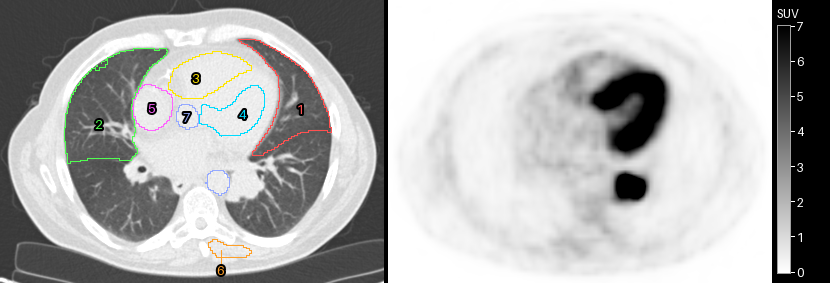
[18F]FDG PET/CT, axial slice (lung window); left: CT; right: PET, darker meaning more uptake.
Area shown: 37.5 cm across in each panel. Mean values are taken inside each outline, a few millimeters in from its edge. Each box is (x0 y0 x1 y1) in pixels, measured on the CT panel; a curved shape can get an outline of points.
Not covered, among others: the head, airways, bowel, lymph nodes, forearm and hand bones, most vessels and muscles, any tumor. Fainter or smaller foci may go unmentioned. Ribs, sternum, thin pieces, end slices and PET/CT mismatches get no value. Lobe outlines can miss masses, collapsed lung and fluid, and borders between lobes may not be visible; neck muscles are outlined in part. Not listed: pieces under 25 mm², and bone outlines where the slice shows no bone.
Chest.
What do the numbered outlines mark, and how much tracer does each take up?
1: left upper lobe, SUVmean 0.6
2: right middle lobe, SUVmean 0.4
3: right ventricle, SUVmean 2.4
4: left ventricle, SUVmean 5.0
5: right atrium, SUVmean 1.4
6: left deep back muscles, SUVmean 0.9
7: aorta, SUVmean 1.3
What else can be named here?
Left lower lobe: (225 131 331 237); SUVmean 0.5
Right lower lobe: (68 159 178 241); SUVmean 0.5
Right upper lobe: (96 61 106 69)
Myocardium: outline 252,70 266,74 274,82 277,90 274,116 260,140 251,146 228,146 222,136 240,136 258,123 265,107 264,90 258,84 250,84 220,109 202,103 201,99 239,74; above SUV 7, the top of the scale
Left atrium: (152 130 217 175); SUVmean 1.4
Right deep back muscles: (153 241 198 260); SUVmean 1.4
Right scapula: (41 166 55 192)
Sternum: (170 30 202 45)
Vertebrae (parts of two levels): (170 187 234 246) and (199 241 207 255); SUVmean 1.6
Right ribs: outline 115,40 118,40 120,48 88,69 64,101 65,88 73,74 102,45 and (58 161 72 201) and outline 82,216 86,216 95,222 106,233 107,238 120,247 118,249 102,241 88,229 82,220 and outline 180,216 183,219 182,223 174,227 166,242 149,249 139,249 141,245 146,244
Left ribs: outline 272,38 303,59 314,73 310,73 297,61 293,60 291,56 272,46 270,44 and (330 105 340 138) and (322 161 337 200) and outline 232,227 239,233 251,234 258,238 274,239 289,234 292,234 292,237 291,240 278,246 261,246 242,240
There is a focus of increased uptake in the chest, left of the midline, next to the left lower lobe and the aorta (peak above SUV 7, the top of the scale), at (223 170 261 203).